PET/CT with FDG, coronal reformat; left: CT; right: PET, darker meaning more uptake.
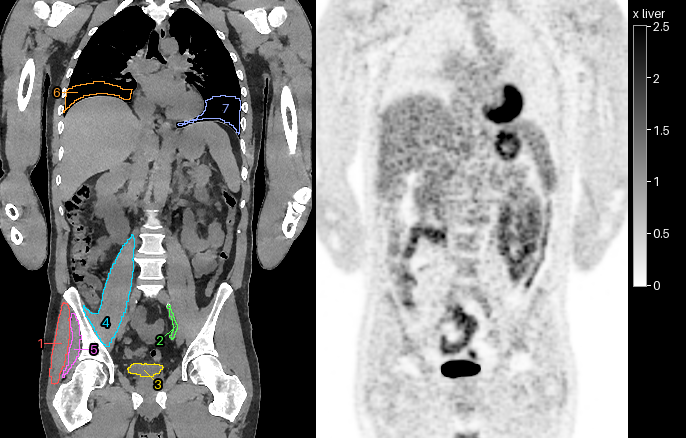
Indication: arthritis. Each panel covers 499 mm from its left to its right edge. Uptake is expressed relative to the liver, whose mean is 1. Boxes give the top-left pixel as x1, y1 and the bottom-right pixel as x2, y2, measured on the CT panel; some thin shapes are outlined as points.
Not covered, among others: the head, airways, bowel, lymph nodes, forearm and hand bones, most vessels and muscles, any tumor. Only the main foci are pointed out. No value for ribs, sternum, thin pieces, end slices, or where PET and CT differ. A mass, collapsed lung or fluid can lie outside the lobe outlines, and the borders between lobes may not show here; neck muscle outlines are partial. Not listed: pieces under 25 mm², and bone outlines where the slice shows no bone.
The plane lies in the middle of the trunk.
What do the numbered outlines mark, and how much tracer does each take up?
1: right gluteus medius, mean uptake 0.4 times the liver's
2: left iliac artery
3: urinary bladder, peak above 2.5 times the liver's mean, the top of the scale
4: right iliopsoas, mean uptake 0.3 times the liver's
5: right gluteus minimus, mean uptake 0.4 times the liver's
6: right lower lobe, mean uptake 0.2 times the liver's
7: left lower lobe, mean uptake 0.2 times the liver's
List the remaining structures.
Left adrenal gland: x1=173 y1=160 x2=182 y2=193
Left kidney: x1=196 y1=183 x2=207 y2=200
Right kidney: x1=97 y1=206 x2=100 y2=214
Liver: x1=60 y1=96 x2=156 y2=199; mean uptake on this slice 1.0 times the whole liver's mean
Right middle lobe: x1=68 y1=66 x2=134 y2=88; mean uptake 0.3 times the liver's
Left upper lobe: x1=170 y1=8 x2=239 y2=99; mean uptake 0.3 times the liver's
Right upper lobe: x1=75 y1=5 x2=153 y2=67; mean uptake 0.2 times the liver's
Pancreas: x1=188 y1=164 x2=210 y2=184; mean uptake 0.8 times the liver's
Spleen: x1=202 y1=121 x2=239 y2=190; mean uptake 1.0 times the liver's
Stomach: x1=174 y1=125 x2=204 y2=159; mean uptake 1.9 times the liver's
Myocardium: x1=168 y1=90 x2=203 y2=120; above 2.5 times the liver's mean, the top of the scale
Left atrium: x1=143 y1=71 x2=184 y2=105; mean uptake 0.8 times the liver's
Right atrium: x1=135 y1=95 x2=152 y2=113; mean uptake 0.8 times the liver's
Left ventricle: x1=175 y1=98 x2=192 y2=112
Aorta: x1=152 y1=139 x2=173 y2=204 and x1=161 y1=38 x2=178 y2=52; mean uptake 0.8 times the liver's
Right iliac artery: x1=124 y1=307 x2=133 y2=319
Left iliac vein: x1=157 y1=290 x2=168 y2=304 and x1=175 y1=327 x2=182 y2=344; mean uptake 0.8 times the liver's
Right iliac vein: x1=129 y1=287 x2=139 y2=308 and x1=117 y1=319 x2=126 y2=339
Inferior vena cava: x1=127 y1=154 x2=146 y2=214 and x1=140 y1=114 x2=153 y2=125; mean uptake 0.8 times the liver's
Portal and splenic vein: x1=183 y1=163 x2=188 y2=164
Pulmonary artery: x1=131 y1=61 x2=157 y2=72 and x1=169 y1=55 x2=182 y2=67; mean uptake 0.8 times the liver's
Left gluteus maximus: x1=229 y1=430 x2=237 y2=437
Left gluteus medius: x1=222 y1=297 x2=243 y2=368; mean uptake 0.4 times the liver's
Left gluteus minimus: x1=214 y1=313 x2=231 y2=369; mean uptake 0.3 times the liver's
Left iliopsoas: x1=166 y1=235 x2=215 y2=339; mean uptake 0.4 times the liver's
Left ilium and acetabulum: outline 224,282 229,285 232,291 221,305 215,320 212,343 217,354 213,358 201,356 195,362 189,362 185,368 186,379 183,379 182,359 189,345 196,338 210,316 220,285; mean uptake 0.6 times the liver's
Left pubic bone: x1=154 y1=389 x2=165 y2=407; mean uptake 0.5 times the liver's
Right ilium and acetabulum: outline 71,287 78,294 80,307 94,336 111,358 113,365 113,379 111,382 108,382 109,373 107,369 94,362 81,362 79,358 82,348 79,322 74,310 63,298 63,292; mean uptake 0.6 times the liver's
Right pubic bone: x1=132 y1=392 x2=142 y2=407; mean uptake 0.6 times the liver's
Left femur: x1=190 y1=355 x2=245 y2=422; mean uptake 0.4 times the liver's
Right femur: x1=53 y1=359 x2=106 y2=431; mean uptake 0.4 times the liver's
Left humerus: x1=281 y1=81 x2=296 y2=150 and x1=268 y1=4 x2=286 y2=25 and x1=292 y1=186 x2=310 y2=203; mean uptake 0.3 times the liver's
Right humerus: x1=18 y1=55 x2=34 y2=109 and x1=34 y1=0 x2=50 y2=18; mean uptake 0.3 times the liver's
Left scapula: x1=244 y1=6 x2=270 y2=32; mean uptake 0.7 times the liver's
Right scapula: x1=48 y1=0 x2=73 y2=24; mean uptake 0.7 times the liver's
Vertebrae (parts of six levels): x1=147 y1=0 x2=172 y2=9 and x1=149 y1=10 x2=165 y2=20 and x1=145 y1=215 x2=159 y2=227 and x1=140 y1=233 x2=163 y2=252 and x1=135 y1=258 x2=164 y2=277 and x1=140 y1=284 x2=160 y2=292; mean uptake 0.8 times the liver's
Right ribs: x1=115 y1=0 x2=131 y2=13 and x1=142 y1=6 x2=146 y2=13 and x1=88 y1=28 x2=96 y2=34 and x1=74 y1=50 x2=79 y2=58 and x1=66 y1=68 x2=72 y2=77 and x1=62 y1=88 x2=65 y2=97 and x1=58 y1=106 x2=62 y2=114 and x1=58 y1=121 x2=62 y2=133 and x1=59 y1=148 x2=62 y2=158 and x1=56 y1=175 x2=59 y2=184 and x1=59 y1=206 x2=62 y2=214
Left ribs: x1=186 y1=0 x2=199 y2=13 and x1=169 y1=9 x2=172 y2=14 and x1=216 y1=30 x2=224 y2=38 and x1=230 y1=53 x2=235 y2=60 and x1=236 y1=70 x2=242 y2=79 and x1=241 y1=86 x2=245 y2=95 and x1=241 y1=103 x2=246 y2=112 and x1=240 y1=118 x2=245 y2=129 and x1=240 y1=140 x2=243 y2=152 and x1=242 y1=168 x2=246 y2=178 and x1=241 y1=200 x2=243 y2=207
Further areas of uptake in the abdomen or pelvis: x1=139 y1=310 x2=151 y2=322, x1=208 y1=245 x2=212 y2=253, x1=115 y1=232 x2=122 y2=237, x1=109 y1=230 x2=115 y2=233, x1=96 y1=238 x2=100 y2=242 and x1=149 y1=330 x2=153 y2=334; highest among them: peak above 2.5 times the liver's mean, the top of the scale.